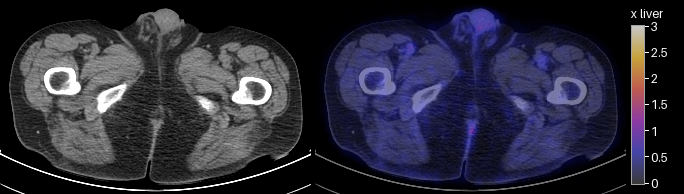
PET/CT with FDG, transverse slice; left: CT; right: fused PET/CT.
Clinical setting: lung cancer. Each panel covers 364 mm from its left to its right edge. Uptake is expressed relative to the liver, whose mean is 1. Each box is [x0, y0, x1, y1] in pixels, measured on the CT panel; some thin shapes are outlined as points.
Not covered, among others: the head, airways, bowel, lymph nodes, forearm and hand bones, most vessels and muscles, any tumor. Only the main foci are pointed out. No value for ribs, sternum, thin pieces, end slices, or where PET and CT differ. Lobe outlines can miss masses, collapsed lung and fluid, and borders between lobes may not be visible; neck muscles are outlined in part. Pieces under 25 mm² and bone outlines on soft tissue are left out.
The slice passes through the pelvis.
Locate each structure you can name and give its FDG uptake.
Left gluteus maximus, [191, 121, 264, 168], mean uptake 0.3 times the liver's. Right gluteus maximus [50, 115, 112, 162]: mean uptake 0.3 times the liver's. The left inferior pubic (ischiopubic) ramus and ischium are at [199, 98, 212, 111]. Right inferior pubic (ischiopubic) ramus and ischium [97, 84, 126, 112]: mean uptake 0.3 times the liver's. Left femur [232, 76, 271, 104]: mean uptake 0.3 times the liver's. The right femur is at [44, 67, 79, 94], mean uptake 0.4 times the liver's.